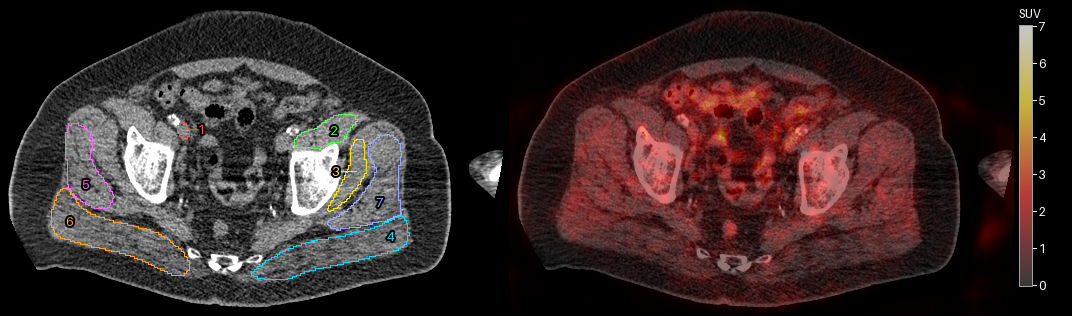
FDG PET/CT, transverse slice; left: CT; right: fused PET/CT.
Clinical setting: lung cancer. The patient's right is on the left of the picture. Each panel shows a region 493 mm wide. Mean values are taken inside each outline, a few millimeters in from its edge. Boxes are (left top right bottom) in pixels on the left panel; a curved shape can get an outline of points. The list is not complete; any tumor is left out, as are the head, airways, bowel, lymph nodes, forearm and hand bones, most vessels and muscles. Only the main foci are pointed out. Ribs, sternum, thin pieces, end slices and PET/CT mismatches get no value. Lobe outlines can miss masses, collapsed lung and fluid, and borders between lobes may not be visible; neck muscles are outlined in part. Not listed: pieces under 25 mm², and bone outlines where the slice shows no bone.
The slice passes through the pelvis.
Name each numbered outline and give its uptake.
1: right external iliac vein
2: left iliopsoas, SUVmean about 1.1
3: left gluteus minimus, SUVmean about 1.2
4: left gluteus maximus, SUVmean about 0.7
5: right gluteus medius, SUVmean about 1.3
6: right gluteus maximus, SUVmean about 0.9
7: left gluteus medius, SUVmean about 1.3
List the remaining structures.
Left external iliac artery: (287 125 300 134)
Right external iliac artery: (167 114 178 124)
Left external iliac vein: (276 131 290 151); SUVmean about 2.9
Right gluteus minimus: (94 125 133 193); SUVmean about 1.5
Right iliopsoas: (116 103 173 144); SUVmean about 1.2
Left ilium and acetabulum: (290 143 340 215); SUVmean about 1.8
Right ilium and acetabulum: (125 127 173 202); SUVmean about 1.8
Sacrum: (208 254 242 270) and (246 255 261 263) and (188 248 200 257); SUVmean about 0.6